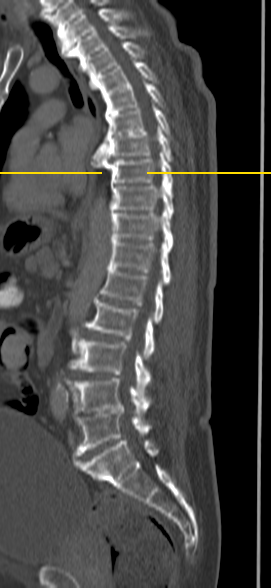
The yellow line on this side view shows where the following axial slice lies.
The line runs through the body of T9.
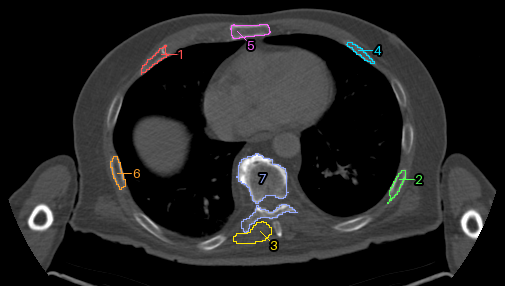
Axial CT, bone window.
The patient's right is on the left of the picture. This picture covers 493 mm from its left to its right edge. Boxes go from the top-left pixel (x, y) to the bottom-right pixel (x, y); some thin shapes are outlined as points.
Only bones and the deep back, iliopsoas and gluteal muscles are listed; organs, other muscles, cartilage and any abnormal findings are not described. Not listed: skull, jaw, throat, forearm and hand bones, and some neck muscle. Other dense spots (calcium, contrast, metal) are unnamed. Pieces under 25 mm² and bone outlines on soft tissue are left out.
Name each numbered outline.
1: right 5th rib
2: left 8th rib
3: right deep back muscles
4: left 5th rib
5: sternum
6: right 7th rib
7: T9 vertebra
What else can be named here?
Part of T8: (273, 221) to (280, 235)
Left 6th rib: (392, 79) to (405, 106)
Left 7th rib: (403, 125) to (412, 152)
Left 9th rib: (333, 218) to (369, 231)
Right 6th rib: (107, 96) to (121, 129)
Right 8th rib: (135, 213) to (171, 243)
Right 9th rib: (201, 235) to (225, 249)
Left humerus: (460, 208) to (482, 239)
Right humerus: (27, 203) to (53, 232)
Left deep back muscles: (283, 216) to (318, 235)